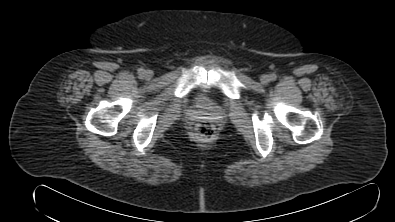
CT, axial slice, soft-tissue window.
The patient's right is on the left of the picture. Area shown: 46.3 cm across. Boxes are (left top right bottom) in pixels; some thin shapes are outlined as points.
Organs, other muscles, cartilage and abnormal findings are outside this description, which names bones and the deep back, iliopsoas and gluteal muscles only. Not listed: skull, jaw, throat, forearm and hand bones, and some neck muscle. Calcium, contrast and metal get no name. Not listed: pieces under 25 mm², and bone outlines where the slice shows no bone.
Pelvic level.
Left pubic bone: (208 69 240 98). Left ischium at (252 114 272 157). The right pubic bone is at (175 66 205 97). Right ischium: (134 116 156 153). The left femur is at (274 102 322 143). Right femur: (85 98 132 135). The left gluteus maximus is at (227 144 327 185). The right gluteus maximus is at (81 136 178 183). The left iliopsoas is at (276 77 302 104). Right iliopsoas at (110 72 135 93).